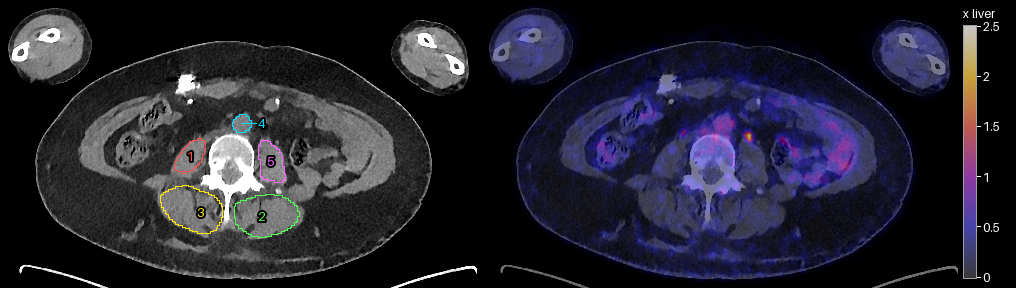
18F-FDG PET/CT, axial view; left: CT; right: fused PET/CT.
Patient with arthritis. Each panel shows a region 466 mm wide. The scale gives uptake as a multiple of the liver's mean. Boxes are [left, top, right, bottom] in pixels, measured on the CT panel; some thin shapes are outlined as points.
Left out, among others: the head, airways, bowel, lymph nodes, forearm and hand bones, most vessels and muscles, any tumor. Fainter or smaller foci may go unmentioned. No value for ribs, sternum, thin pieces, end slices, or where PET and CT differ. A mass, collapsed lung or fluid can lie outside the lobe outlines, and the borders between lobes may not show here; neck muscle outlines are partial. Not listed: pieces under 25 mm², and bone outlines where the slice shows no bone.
Abdominal level.
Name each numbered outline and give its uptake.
1: right psoas muscle, about 0.2 x liver
2: left paraspinal muscles, about 0.2 x liver
3: right paraspinal muscles, about 0.2 x liver
4: aorta, about 0.9 x liver
5: left psoas muscle, about 0.2 x liver
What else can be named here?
Vertebrae (parts of two levels): [209, 136, 254, 221] and [203, 177, 209, 184]; about 0.5 x liver